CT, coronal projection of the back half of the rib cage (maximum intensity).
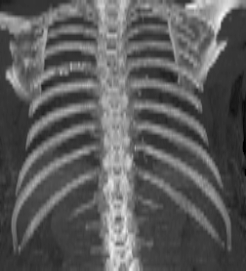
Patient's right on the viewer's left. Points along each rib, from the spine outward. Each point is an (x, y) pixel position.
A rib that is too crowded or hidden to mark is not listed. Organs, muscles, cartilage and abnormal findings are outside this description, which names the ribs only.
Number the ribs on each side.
Left 1st rib: (140, 1)
Right 3rd rib: (62, 18)
Left 3rd rib: (141, 14) (162, 18)
Right 4th rib: (82, 29) (62, 29)
Left 4th rib: (141, 28) (162, 28)
Right 5th rib: (82, 44) (61, 44)
Left 5th rib: (141, 45) (161, 45)
Right 6th rib: (82, 66) (61, 68) (43, 77)
Left 6th rib: (140, 62) (161, 62)
Right 7th rib: (83, 85) (62, 88) (42, 98)
Left 7th rib: (141, 83) (162, 85) (183, 94)
Right 8th rib: (85, 106) (64, 111) (44, 122)
Left 8th rib: (142, 105) (164, 109) (185, 119)
Right 9th rib: (86, 126) (65, 135) (45, 147)
Left 9th rib: (144, 126) (165, 131) (186, 144)
Right 10th rib: (87, 149) (66, 159) (45, 172)
Left 10th rib: (145, 148) (166, 157) (187, 170)
Right 11th rib: (87, 175) (66, 188) (45, 208)
Left 11th rib: (145, 174) (166, 187) (187, 206)
Right 12th rib: (88, 205) (68, 218)
Left 12th rib: (145, 201)